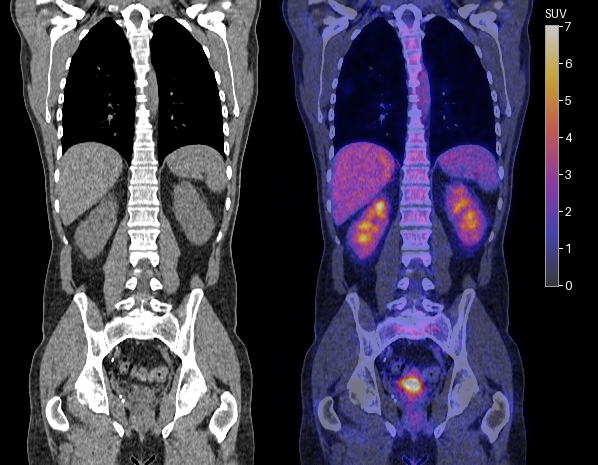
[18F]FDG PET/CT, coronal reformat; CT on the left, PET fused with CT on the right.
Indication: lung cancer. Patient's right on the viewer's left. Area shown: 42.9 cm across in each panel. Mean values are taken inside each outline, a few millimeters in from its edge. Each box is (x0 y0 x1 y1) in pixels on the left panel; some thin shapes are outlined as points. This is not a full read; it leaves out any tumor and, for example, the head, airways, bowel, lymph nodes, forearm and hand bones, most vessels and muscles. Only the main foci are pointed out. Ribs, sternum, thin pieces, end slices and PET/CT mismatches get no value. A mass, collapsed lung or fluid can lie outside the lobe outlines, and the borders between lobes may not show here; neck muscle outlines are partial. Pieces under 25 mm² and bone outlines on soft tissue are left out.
The plane lies in the back part of the trunk.
[{"structure": "left kidney", "location": "(174 180 213 243)", "uptake": "SUVmean 3.5"}, {"structure": "right kidney", "location": "(75 199 116 256)", "uptake": "SUVmean 4.0"}, {"structure": "liver", "location": "(59 142 121 224)", "uptake": "SUVmean 2.9"}, {"structure": "left lower lobe", "location": "(151 60 225 164)", "uptake": "SUVmean 0.6"}, {"structure": "right lower lobe", "location": "(62 71 133 162)", "uptake": "SUVmean 0.6"}, {"structure": "right middle lobe", "location": "(62 101 79 119)"}, {"structure": "left upper lobe", "location": "(151 17 214 85)", "uptake": "SUVmean 0.4"}, {"structure": "right upper lobe", "location": "(64 19 131 104)", "uptake": "SUVmean 0.5"}, {"structure": "spleen", "location": "(167 146 225 190)", "uptake": "SUVmean 2.2"}, {"structure": "aorta", "location": "(147 73 157 111)", "uptake": "SUVmean 2.1"}, {"structure": "left deep back muscles", "location": "(140 0 153 6)"}, {"structure": "right deep back muscles", "location": "(110 0 128 6)"}, {"structure": "right gluteus maximus", "location": "(42 373 45 381)"}, {"structure": "left gluteus medius", "location": "(195 300 237 391)", "uptake": "SUVmean 0.6"}, {"structure": "right gluteus medius", "location": "(43 302 80 396)", "uptake": "SUVmean 0.6"}, {"structure": "left gluteus minimus", "location": "(200 364 215 387)", "uptake": "SUVmean 0.6"}, {"structure": "right gluteus minimus", "location": "outline 83,347 86,352 83,366 76,380 73,382 72,387 69,391 66,391 66,386 71,380 71,375 79,363 80,352"}, {"structure": "left psoas", "location": "(159 214 177 286)", "uptake": "SUVmean 0.7"}, {"structure": "right psoas", "location": "(106 216 127 299)", "uptake": "SUVmean 0.7"}, {"structure": "right iliacus", "location": "(90 302 100 325)"}, {"structure": "left ilium, acetabulum and ischium", "location": "outline 193,289 200,289 201,291 199,305 194,313 192,348 194,365 197,367 204,382 204,391 199,394 194,406 175,420 166,438 164,438 162,427 174,419 176,392 181,367 183,366 183,360 174,351 185,316 181,313 184,312 184,307", "uptake": "SUVmean 0.9"}, {"structure": "right ilium and acetabulum", "location": "(74 292 108 415)", "uptake": "SUVmean 0.8"}, {"structure": "right inferior pubic (ischiopubic) ramus and ischium", "location": "(113 422 122 436)"}, {"structure": "sacrum", "location": "(104 311 178 350)", "uptake": "SUVmean 1.8"}, {"structure": "left clavicle", "location": "(186 4 204 18)", "uptake": "SUVmean 0.7"}, {"structure": "right clavicle", "location": "(56 0 83 18)", "uptake": "SUVmean 0.7"}, {"structure": "left femur", "location": "(209 392 236 441) and (194 390 202 398)", "uptake": "SUVmean 0.4"}, {"structure": "right femur", "location": "(46 396 67 430) and (76 386 93 404)", "uptake": "SUVmean 0.4"}, {"structure": "left humerus", "location": "(221 0 230 8)"}, {"structure": "left scapula", "location": "outline 217,9 218,9 219,11 221,11 223,15 223,18 222,19 222,23 224,26 224,29 225,30 225,40 226,41 227,48 229,52 229,61 230,62 230,66 231,67 231,72 232,73 232,81 233,82 233,93 235,96 235,100 236,101 236,106 238,109 238,113 237,115 235,115 234,113 234,97 233,96 233,88 232,87 232,81 231,80 231,73 230,72 230,67 228,65 228,56 227,55 227,52 226,51 226,47 225,46 225,43 223,42 223,39 221,38 221,37 219,36 217,33 215,33 214,31 211,31 211,30 210,29 208,29 207,27 204,27 203,25 200,25 200,24 198,23 198,21 197,20 198,13 200,13 201,11 202,13 211,13 212,11 216,11", "uptake": "SUVmean 0.9"}, {"structure": "right scapula", "location": "outline 67,13 68,15 71,15 75,19 75,25 69,31 65,31 53,43 51,52 51,59 50,60 49,87 48,88 48,95 46,99 49,119 48,121 46,121 46,96 48,93 48,69 49,68 50,49 51,48 50,32 53,25 51,23 51,19 53,19 57,15 59,17 61,17 62,19 64,19 67,16 and (37 0 53 5)", "uptake": "SUVmean 1.1"}, {"structure": "vertebrae (parts of 17 levels)", "location": "(121 4 147 16) and (108 6 116 12) and (123 15 149 36) and (129 37 149 51) and (132 52 147 66) and (136 67 149 83) and (136 82 146 96) and (137 97 147 113) and (136 112 150 128) and (134 131 153 145) and (132 148 156 162) and (130 167 156 183) and (128 186 158 203) and (128 208 158 226) and (129 229 158 248) and (130 251 143 265) and (146 251 158 265) and (125 277 135 288) and (151 277 162 290) and (115 296 133 308) and (151 296 170 310) and (131 307 149 314)", "uptake": "SUVmean 2.2"}, {"structure": "right ribs", "location": "(117 21 123 25) and (79 30 88 38) and (66 58 70 68) and (60 79 65 87) and (59 94 63 102) and (57 109 61 119) and (57 126 62 138) and (57 146 61 158) and (55 169 58 181) and (55 199 58 211) and (63 236 67 243)"}, {"structure": "left ribs", "location": "(150 15 163 20) and (175 19 190 29) and (202 47 208 57) and (214 71 219 83) and (219 90 224 100) and (221 107 225 117) and (223 124 227 136) and (224 142 227 155) and (226 165 229 177) and (226 199 229 209) and (217 231 220 239)"}]
On PET there is increased uptake at (182 199 194 211) and (192 212 203 228), in or next to the left kidney (brightest of these: peak SUV 5.6 in this picture). Increased uptake in or close to the right kidney lies at (85 232 97 243), (86 221 105 230) and (102 201 111 216); highest among them: peak above SUV 7, the top of the scale.
There is increased uptake at (127 377 149 393) (peak above SUV 7, the top of the scale).